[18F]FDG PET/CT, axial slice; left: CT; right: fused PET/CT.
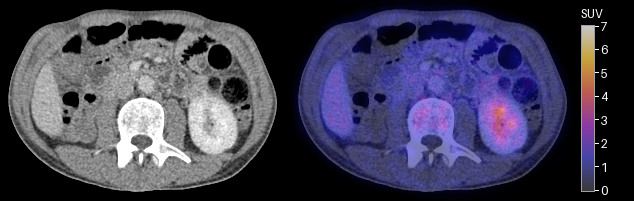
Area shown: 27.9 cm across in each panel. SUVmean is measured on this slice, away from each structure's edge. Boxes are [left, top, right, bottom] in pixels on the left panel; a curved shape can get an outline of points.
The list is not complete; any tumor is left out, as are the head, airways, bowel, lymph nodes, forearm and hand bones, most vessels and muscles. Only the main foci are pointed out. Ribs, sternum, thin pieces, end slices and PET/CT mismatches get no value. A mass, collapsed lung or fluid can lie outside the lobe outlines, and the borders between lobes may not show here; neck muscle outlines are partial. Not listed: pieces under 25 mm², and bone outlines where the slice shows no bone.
Abdomen.
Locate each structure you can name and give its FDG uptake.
| Structure | Location | Uptake |
|---|---|---|
| left kidney | [189, 97, 236, 153] | SUVmean 2.4, above the liver |
| liver | [32, 63, 62, 135] | SUVmean 1.6 |
| aorta | [138, 76, 154, 93] | SUVmean 1.5, similar to the liver |
| inferior vena cava | [115, 82, 133, 98] | - |
| left deep back muscles | [144, 159, 214, 187] | SUVmean 0.7 |
| right deep back muscles | [67, 156, 136, 187] | SUVmean 0.8 |
| left psoas | [166, 100, 183, 144] | SUVmean 0.9 |
| right psoas | [95, 102, 116, 144] | SUVmean 0.9 |
| vertebrae (parts of two levels) | [115, 99, 189, 165] and [124, 154, 131, 162] | SUVmean 1.8 |
Increased uptake in or close to the left kidney lies at [207, 109, 212, 116]; peak SUV 4.2 in this picture.